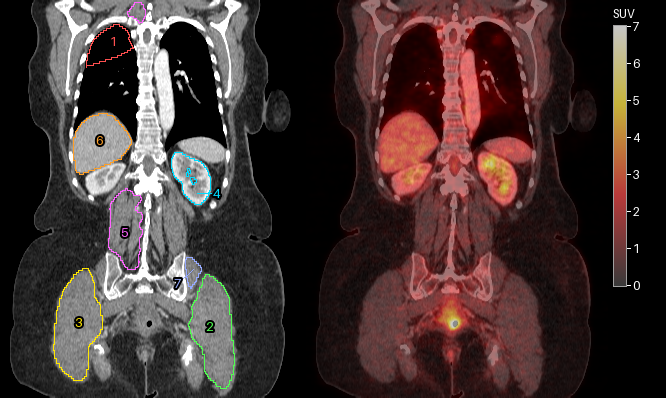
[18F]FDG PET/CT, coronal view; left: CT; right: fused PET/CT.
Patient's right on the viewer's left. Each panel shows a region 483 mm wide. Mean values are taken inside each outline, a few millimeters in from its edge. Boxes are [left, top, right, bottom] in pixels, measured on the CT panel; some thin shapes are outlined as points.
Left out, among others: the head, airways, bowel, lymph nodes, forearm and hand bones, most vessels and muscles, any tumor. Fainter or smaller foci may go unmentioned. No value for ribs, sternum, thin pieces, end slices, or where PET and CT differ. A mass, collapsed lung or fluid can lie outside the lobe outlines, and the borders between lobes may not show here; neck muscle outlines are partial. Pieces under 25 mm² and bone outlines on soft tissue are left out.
The plane lies in the back part of the trunk.
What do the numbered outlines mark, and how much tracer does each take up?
1: right upper lobe, SUVmean about 0.6
2: left gluteus maximus, SUVmean about 0.8
3: right gluteus maximus, SUVmean about 0.7
4: left kidney, SUVmean about 3.4
5: right deep back muscles, SUVmean about 0.9
6: liver, SUVmean about 2.8
7: left gluteus medius, SUVmean about 0.9
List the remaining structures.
Right kidney: [86, 163, 124, 194]; SUVmean about 3.0
Left lower lobe: [160, 43, 225, 149]; SUVmean about 0.9
Right lower lobe: [73, 49, 137, 140]; SUVmean about 0.8
Left upper lobe: [161, 23, 213, 82]; SUVmean about 0.7
Spleen: [178, 137, 224, 162]; SUVmean about 2.1
Aorta: [153, 51, 173, 129]; SUVmean about 2.3
Left deep back muscles: [149, 188, 184, 269] and [152, 0, 168, 20]; SUVmean about 0.9
Right gluteus medius: [95, 257, 105, 277]
Left ilium: [167, 252, 185, 299]; SUVmean about 1.4
Left ischium: [183, 344, 191, 365]
Right ilium: [103, 252, 121, 299]; SUVmean about 1.4
Right ischium: [94, 344, 102, 352]
Sacrum: [114, 265, 172, 296]; SUVmean about 1.4
Left clavicle: [212, 0, 218, 5]
Right clavicle: [81, 2, 90, 8]
Left scapula: outline 226,0 234,0 235,2 239,2 239,7 235,8 229,15 224,32 229,56 230,69 230,87 227,97 225,97 225,92 227,89 229,76 229,60 226,45 218,30 210,25 210,23 220,23 227,16 228,9 225,5; SUVmean about 0.8
Right scapula: outline 61,0 72,0 69,16 79,26 80,24 86,24 85,29 81,29 72,39 68,60 67,87 69,93 67,95 65,91 67,60 72,36 67,17 60,8 56,7 56,2; SUVmean about 0.8
Vertebrae (parts of 17 levels): [147, 4, 151, 8] and [146, 11, 151, 20] and [129, 17, 135, 25] and [138, 17, 165, 31] and [136, 30, 156, 48] and [136, 49, 154, 61] and [138, 62, 151, 74] and [138, 75, 151, 87] and [136, 88, 152, 100] and [136, 101, 156, 114] and [136, 115, 159, 129] and [134, 131, 161, 147] and [134, 150, 162, 162] and outline 140,165 143,174 147,178 157,167 160,173 167,176 168,179 156,180 156,194 148,189 138,192 140,180 137,177 135,179 133,177 125,177 135,173 and [134, 184, 137, 192] and [157, 184, 161, 194] and [144, 193, 149, 209] and [145, 212, 149, 228] and [142, 231, 147, 245] and [141, 246, 146, 260]; SUVmean about 1.8
Right ribs: [97, 17, 125, 27] and [131, 30, 136, 38] and [85, 34, 93, 44] and [80, 54, 85, 65] and [76, 73, 81, 82] and [75, 90, 78, 98] and [73, 107, 76, 117] and [70, 128, 72, 138] and [68, 152, 72, 162] and [131, 154, 133, 159] and [73, 178, 76, 185] and [88, 195, 93, 202]
Left ribs: outline 169,17 180,17 181,19 188,19 189,21 196,21 203,29 193,25 192,23 185,22 184,20 171,22 166,27 166,19 and [157, 32, 161, 38] and [206, 38, 212, 48] and [211, 54, 215, 63] and [215, 71, 218, 80] and [216, 88, 220, 97] and [218, 103, 221, 114] and [222, 126, 226, 136] and [226, 150, 229, 162] and [162, 154, 165, 160] and [223, 178, 226, 187] and [210, 201, 215, 207]
On PET there is increased uptake at [178, 156, 188, 168] and [195, 184, 200, 192], in or next to the left kidney (brightest of these: peak SUV 6.1 in this picture).
There is also increased uptake at [141, 314, 153, 328] (peak over SUV 7, where the scale ends).